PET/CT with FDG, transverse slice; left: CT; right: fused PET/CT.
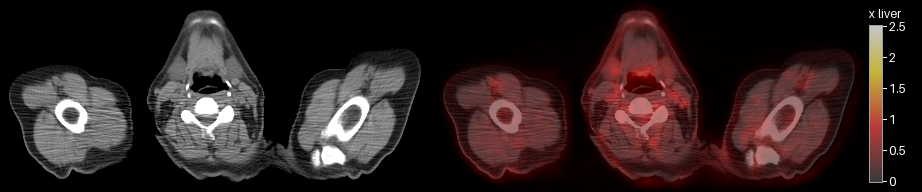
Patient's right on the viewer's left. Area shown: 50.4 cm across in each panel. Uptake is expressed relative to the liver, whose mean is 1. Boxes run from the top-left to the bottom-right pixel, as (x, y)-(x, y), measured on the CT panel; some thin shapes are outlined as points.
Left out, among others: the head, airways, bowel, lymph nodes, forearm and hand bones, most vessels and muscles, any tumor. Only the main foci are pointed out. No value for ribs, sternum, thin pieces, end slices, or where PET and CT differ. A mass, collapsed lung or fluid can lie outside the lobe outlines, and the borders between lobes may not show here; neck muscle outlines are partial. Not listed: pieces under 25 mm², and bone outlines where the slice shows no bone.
The slice passes through the middle of the neck.
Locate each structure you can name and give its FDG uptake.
Structures:
- Left clavicle: (315, 153)-(318, 162)
- Left humerus: (323, 96)-(368, 140); mean uptake 0.4 times the liver's
- Right humerus: (55, 100)-(86, 132); mean uptake 0.4 times the liver's
- Left scapula: (322, 146)-(343, 162); mean uptake 0.3 times the liver's
- Cervical vertebrae (parts of two levels): (196, 98)-(214, 113) and outline (227, 106) (232, 110) (231, 119) (222, 121) (209, 130) (193, 121) (183, 120) (181, 115) (184, 110) (188, 111) (202, 126) (208, 127) and (208, 130)-(213, 138)